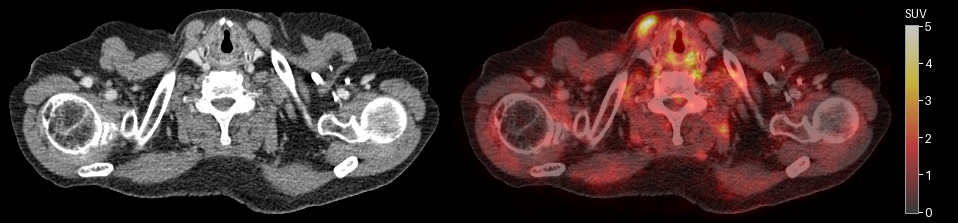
PET/CT with FDG, axial view; left: CT; right: fused PET/CT.
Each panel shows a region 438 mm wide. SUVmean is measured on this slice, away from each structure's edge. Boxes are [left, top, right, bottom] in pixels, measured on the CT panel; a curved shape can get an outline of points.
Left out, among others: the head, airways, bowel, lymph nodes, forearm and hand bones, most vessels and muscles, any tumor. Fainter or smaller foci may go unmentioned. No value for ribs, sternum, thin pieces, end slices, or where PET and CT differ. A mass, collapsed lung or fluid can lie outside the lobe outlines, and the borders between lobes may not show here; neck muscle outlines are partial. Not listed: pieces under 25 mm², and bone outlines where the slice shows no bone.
Level of the lower cervical spine.
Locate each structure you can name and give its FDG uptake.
Left deep back muscles (part) [233, 117, 260, 150]: SUVmean 0.9. Right deep back muscles (part), [189, 116, 215, 146], SUVmean 1.1. The left clavicle is at outline 273,52 285,60 299,102 278,74 273,62 and [303, 111, 310, 123], SUVmean 1.5. Right clavicle, outline 172,71 175,71 175,78 166,107 148,138 138,147 131,138 145,117 163,76, SUVmean 0.9. Left humerus [358, 96, 407, 145]: SUVmean 0.6. Right humerus, [42, 93, 102, 157], SUVmean 0.5. Left scapula [317, 112, 366, 142] and [335, 156, 357, 176]: SUVmean 0.8. Right scapula, [97, 110, 138, 145] and [78, 162, 111, 175], SUVmean 0.8. Cervical vertebrae (parts of two levels) [209, 71, 235, 79] and outline 236,77 242,80 243,94 257,93 258,90 262,93 252,97 254,103 248,110 232,114 226,128 229,143 223,144 223,130 218,119 211,112 199,110 184,97 200,99 204,80 208,84 210,80 235,80: SUVmean 1.4.
A focus of increased uptake lies in the lower neck, right of the midline, in front of the spine, at [185, 15, 205, 35]; peak above SUV 5, the top of the scale. Focal uptake in the lower neck, left of the midline, in front of the spine, at [232, 51, 249, 79]: peak SUV 4.5 in this picture. A focus of increased uptake lies in the lower neck, near the midline, in front of the spine, at [214, 51, 223, 63]; peak SUV 3.6 in this picture.